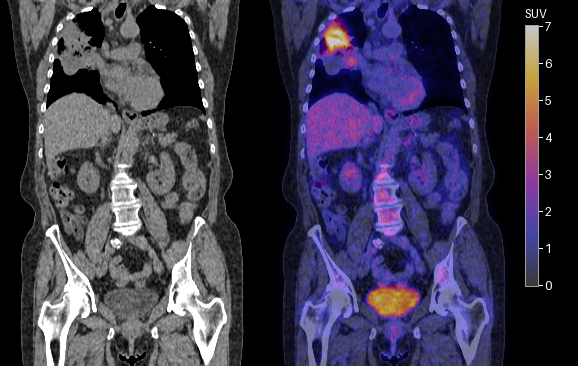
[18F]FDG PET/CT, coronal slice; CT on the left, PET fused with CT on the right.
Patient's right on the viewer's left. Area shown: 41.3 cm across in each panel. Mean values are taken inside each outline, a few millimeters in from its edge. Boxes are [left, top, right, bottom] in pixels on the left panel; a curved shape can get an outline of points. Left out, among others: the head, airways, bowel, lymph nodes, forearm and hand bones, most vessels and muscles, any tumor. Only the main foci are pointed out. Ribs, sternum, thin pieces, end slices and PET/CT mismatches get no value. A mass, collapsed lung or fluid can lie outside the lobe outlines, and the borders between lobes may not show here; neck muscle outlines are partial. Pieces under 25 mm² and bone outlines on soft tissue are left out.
The plane lies in the middle of the trunk.
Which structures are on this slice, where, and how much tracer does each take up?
Left adrenal gland: [142, 133, 150, 145]. Urinary bladder, [104, 289, 157, 314], peak SUV 6.4 in this picture. The left kidney is at [146, 152, 173, 194]. Right kidney, [76, 163, 98, 192], SUVmean 2.0. Liver [43, 94, 106, 159] and [111, 116, 120, 132]: SUVmean 2.4. Left lower lobe [157, 77, 204, 112] and [142, 111, 150, 115]: SUVmean 0.3. Right lower lobe, [46, 60, 103, 106], SUVmean 0.6. The left upper lobe is at [137, 8, 196, 95], SUVmean 0.5. Right upper lobe, [78, 9, 103, 46], SUVmean 0.7. The pancreas is at [158, 133, 176, 145], SUVmean 1.1. Stomach, [138, 113, 168, 129], SUVmean 1.8. Right thyroid lobe: [112, 0, 117, 8]. Myocardium outline 147,73 151,73 159,79 163,88 163,97 154,108 135,110 130,104 131,101 132,103 149,103 156,97 157,90 154,84 144,78: SUVmean 2.0. The left atrium is at [105, 66, 141, 100], SUVmean 1.5. Right atrium: [104, 86, 111, 97]. Left ventricle, [132, 79, 156, 102], SUVmean 2.0. Aorta, [122, 133, 137, 160] and [120, 24, 138, 37], SUVmean 1.6. Right iliac artery at [98, 252, 105, 262] and [97, 265, 100, 277]. The left iliac vein is at outline 128,235 138,235 145,238 145,241 159,259 161,267 159,273 156,273 154,269 152,255 146,249 142,249 132,243 128,239, SUVmean 1.4. Right iliac vein: [101, 240, 110, 275]. The inferior vena cava is at [100, 96, 115, 147]. Pulmonary artery [109, 43, 138, 59]: SUVmean 1.4. Left gluteus medius [196, 225, 223, 294]: SUVmean 0.8. The right gluteus medius is at [34, 238, 52, 305], SUVmean 0.7. Left gluteus minimus, outline 191,253 196,255 197,271 206,287 206,296 201,292 193,279 193,274 191,273, SUVmean 0.7. The right gluteus minimus is at [46, 250, 65, 299], SUVmean 0.8. The left iliopsoas is at outline 141,184 145,186 145,189 159,208 168,236 168,248 192,229 187,249 180,260 173,266 167,264 158,244 146,228 142,197 139,194 139,186, SUVmean 0.9. The right iliopsoas is at [62, 205, 108, 277], SUVmean 0.8. The left ilium and acetabulum are at outline 197,216 199,216 200,218 202,218 204,222 203,224 201,225 199,229 199,232 198,232 197,234 192,238 192,241 190,242 190,279 192,280 192,281 194,283 198,292 197,294 194,294 193,292 183,292 182,294 179,294 178,296 177,296 177,295 175,294 174,296 171,298 171,299 173,300 173,303 174,304 175,302 176,302 176,303 178,304 178,307 180,308 181,310 182,310 182,312 174,312 173,311 167,311 167,306 168,305 168,300 169,299 169,291 170,290 170,287 172,284 172,268 174,267 174,265 176,265 177,263 178,263 179,261 180,261 181,259 183,258 186,252 186,250 188,249 190,245 190,242 191,241 191,236 193,235 193,233 194,232 194,227 195,226 195,220, SUVmean 1.7. Left inferior pubic (ischiopubic) ramus at [150, 327, 157, 337]. The right ilium and acetabulum are at outline 51,225 57,225 61,249 74,266 82,272 89,283 89,288 94,297 94,305 96,306 94,311 89,300 80,294 66,294 64,285 68,278 64,263 50,236 46,235 46,231, SUVmean 1.5. Right inferior pubic (ischiopubic) ramus: [108, 328, 113, 339]. Left femur [175, 289, 226, 365]: SUVmean 0.9. Right femur [38, 291, 88, 365]: SUVmean 0.9. Vertebrae (parts of four levels) [119, 165, 124, 166] and [113, 175, 130, 181] and [111, 184, 137, 204] and [113, 205, 138, 224] and [116, 227, 138, 232] and [111, 238, 117, 243]: SUVmean 2.6. Right ribs at [81, 8, 92, 12] and [66, 15, 73, 20] and [57, 24, 61, 31] and [52, 38, 56, 46] and [50, 54, 53, 61] and [48, 69, 51, 78] and [43, 84, 49, 93] and [41, 103, 45, 112] and [39, 124, 42, 132] and [38, 148, 41, 157]. The left ribs are at [155, 6, 164, 8] and [175, 11, 181, 16] and [185, 17, 189, 23] and [190, 32, 193, 38] and [193, 47, 196, 53] and [195, 64, 200, 70] and [198, 81, 203, 87] and [202, 99, 206, 108] and [207, 118, 211, 127] and [211, 145, 214, 153].
A focus of increased uptake lies in the chest, right of the midline, next to the right upper lobe, at [61, 21, 88, 53]; peak above SUV 7, the top of the scale. A focus of increased uptake lies in the chest, right of the midline, at [87, 58, 93, 65]; peak SUV 4.0 in this picture.